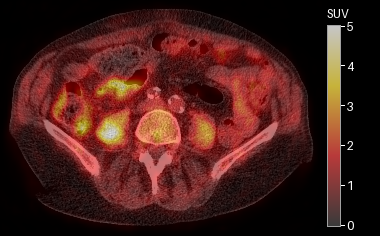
PET/CT with FDG, axial view; fused image.
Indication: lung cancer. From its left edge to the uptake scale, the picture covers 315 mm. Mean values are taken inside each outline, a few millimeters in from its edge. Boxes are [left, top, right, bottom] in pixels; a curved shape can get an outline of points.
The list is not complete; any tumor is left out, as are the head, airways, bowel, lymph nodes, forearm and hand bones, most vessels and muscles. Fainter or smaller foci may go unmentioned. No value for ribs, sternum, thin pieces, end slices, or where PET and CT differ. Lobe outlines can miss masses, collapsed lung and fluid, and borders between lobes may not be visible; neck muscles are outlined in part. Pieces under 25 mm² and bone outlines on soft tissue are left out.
Level of the iliac crests.
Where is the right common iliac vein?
At [136, 99, 150, 112].
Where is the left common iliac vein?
At [151, 99, 166, 107].
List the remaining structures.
Left common iliac artery: [168, 95, 186, 112]
Vertebra: [136, 110, 179, 144] and outline 144,153 150,156 154,167 162,156 170,156 170,163 165,164 161,172 155,176 156,192 153,192 153,182 147,167 143,161 139,160 140,155; SUVmean 2.5
Right deep back muscles: [100, 161, 149, 206]; SUVmean 0.9
Right common iliac artery: [147, 87, 159, 98]
Right gluteus medius: [57, 144, 76, 160]
Left deep back muscles: [162, 167, 210, 209]; SUVmean 0.9
Left psoas: [190, 115, 213, 147]; SUVmean 2.5
Right psoas: [96, 110, 130, 146]; SUVmean 2.6 away from the focus
Right ilium: outline 43,119 75,139 98,161 96,177 75,152 48,132; SUVmean 1.6
Left ilium: outline 274,121 278,126 269,140 251,147 236,158 218,180 213,181 211,170 219,159 241,147; SUVmean 1.5
A focus of increased uptake lies in the right psoas, at [101, 124, 118, 139]; peak above SUV 5, the top of the scale.
There is increased uptake outside the named organs at [112, 82, 125, 90] (peak SUV 4.5 in this picture).